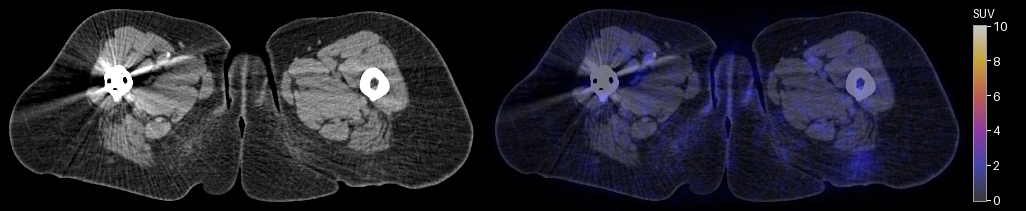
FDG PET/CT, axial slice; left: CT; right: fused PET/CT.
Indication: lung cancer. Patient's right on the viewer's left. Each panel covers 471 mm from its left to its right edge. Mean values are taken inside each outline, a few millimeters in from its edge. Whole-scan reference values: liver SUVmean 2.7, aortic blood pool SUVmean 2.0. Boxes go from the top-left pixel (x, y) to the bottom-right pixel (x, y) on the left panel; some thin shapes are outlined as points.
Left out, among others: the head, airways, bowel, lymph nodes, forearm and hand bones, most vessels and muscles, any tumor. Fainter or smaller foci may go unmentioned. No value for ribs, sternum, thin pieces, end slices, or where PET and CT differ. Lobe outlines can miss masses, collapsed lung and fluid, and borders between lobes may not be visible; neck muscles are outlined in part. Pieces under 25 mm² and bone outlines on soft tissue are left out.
Level of the upper thighs, below the pelvic bones.
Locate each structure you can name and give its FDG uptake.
Structures:
- Left gluteus maximus: (352, 123) to (383, 150); SUVmean about 0.8
- Right gluteus maximus: (106, 117) to (148, 159); SUVmean about 0.6
- Left femur: (360, 67) to (389, 100); SUVmean about 1.2
- Right femur: (104, 64) to (132, 100); SUVmean about 0.5